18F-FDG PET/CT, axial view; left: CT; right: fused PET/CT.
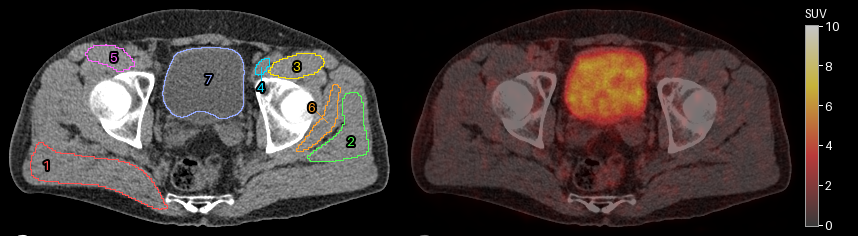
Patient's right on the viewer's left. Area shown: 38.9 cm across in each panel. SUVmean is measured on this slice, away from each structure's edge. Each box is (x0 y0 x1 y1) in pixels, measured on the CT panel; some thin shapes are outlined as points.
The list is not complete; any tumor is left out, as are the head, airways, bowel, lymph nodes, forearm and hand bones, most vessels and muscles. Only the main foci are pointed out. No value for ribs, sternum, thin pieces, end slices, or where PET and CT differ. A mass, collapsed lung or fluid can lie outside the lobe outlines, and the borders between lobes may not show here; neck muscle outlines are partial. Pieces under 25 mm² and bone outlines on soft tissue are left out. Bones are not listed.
The slice passes through the pelvis.
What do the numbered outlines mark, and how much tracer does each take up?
1: right gluteus maximus, SUVmean about 0.4
2: left gluteus medius, SUVmean about 0.5
3: left iliopsoas, SUVmean about 0.7
4: left external iliac or femoral vein
5: right iliopsoas, SUVmean about 0.6
6: left gluteus minimus, SUVmean about 0.5
7: urinary bladder, peak SUV 7.0 in this picture
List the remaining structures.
Left external iliac or femoral artery: (270 52 281 61)
Right external iliac or femoral artery: (125 45 137 55)
Right external iliac or femoral vein: (138 52 152 66)
Left gluteus maximus: (235 155 372 211); SUVmean about 0.5
Right gluteus medius: (33 87 83 152); SUVmean about 0.6
Right gluteus minimus: (68 102 106 138); SUVmean about 0.6